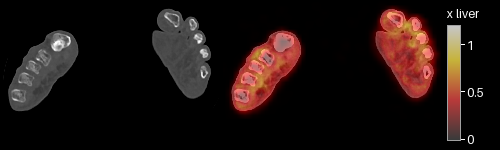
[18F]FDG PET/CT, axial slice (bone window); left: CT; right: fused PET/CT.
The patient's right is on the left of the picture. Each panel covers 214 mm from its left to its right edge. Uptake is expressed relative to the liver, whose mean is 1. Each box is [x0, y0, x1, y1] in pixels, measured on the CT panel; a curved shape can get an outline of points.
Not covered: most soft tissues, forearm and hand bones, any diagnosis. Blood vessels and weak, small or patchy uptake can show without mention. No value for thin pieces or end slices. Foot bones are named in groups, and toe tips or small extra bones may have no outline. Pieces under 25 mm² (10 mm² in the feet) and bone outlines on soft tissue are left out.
The slice passes through the ankles or feet.
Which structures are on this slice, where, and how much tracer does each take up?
| Structure | Location | Uptake |
|---|---|---|
| right metatarsal bones | outline 52,40 70,41 70,45 59,54 52,52 47,63 39,63 38,71 30,73 32,82 28,85 20,83 20,75 29,61 37,56 39,50 50,52 and [13, 87, 24, 102] | mean uptake 0.2 times the liver's |
| left toe bones | [165, 12, 179, 26] and [194, 34, 202, 43] and [201, 67, 207, 79] and [188, 20, 196, 29] and [200, 49, 207, 59] | - |
| right toe bones | [52, 34, 70, 40] | - |